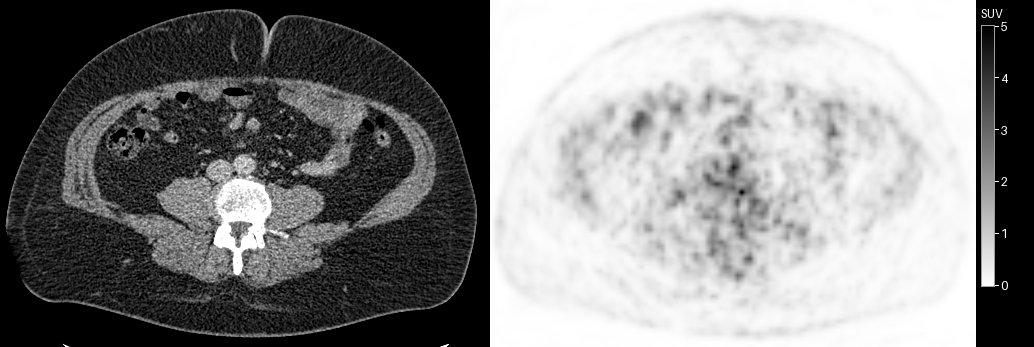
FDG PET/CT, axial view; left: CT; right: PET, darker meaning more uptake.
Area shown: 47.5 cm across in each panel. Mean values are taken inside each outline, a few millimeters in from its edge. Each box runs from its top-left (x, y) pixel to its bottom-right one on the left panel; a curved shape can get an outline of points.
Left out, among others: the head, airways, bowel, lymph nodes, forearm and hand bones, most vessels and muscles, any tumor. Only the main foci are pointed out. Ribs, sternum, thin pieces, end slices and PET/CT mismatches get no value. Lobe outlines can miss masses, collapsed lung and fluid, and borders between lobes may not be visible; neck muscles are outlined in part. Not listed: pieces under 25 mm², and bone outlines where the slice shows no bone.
The slice passes through the abdomen.
Aorta (234, 155) to (254, 174): SUVmean 3.1. Inferior vena cava, (206, 159) to (231, 180), SUVmean 1.9. Left deep back muscles, (246, 238) to (316, 285), SUVmean 0.8. The right deep back muscles are at (157, 239) to (230, 280), SUVmean 0.9. The left psoas is at (269, 185) to (320, 226), SUVmean 1.1. Right psoas (163, 178) to (210, 224): SUVmean 1.3. Vertebrae (parts of two levels) (213, 180) to (271, 246) and (270, 231) to (287, 237) and outline (226, 234) (234, 240) (236, 249) (241, 248) (242, 238) (249, 234) (254, 238) (255, 246) (240, 250) (241, 268) (237, 274) (233, 273) (235, 252) (228, 246) (219, 245) (221, 238): SUVmean 2.3.